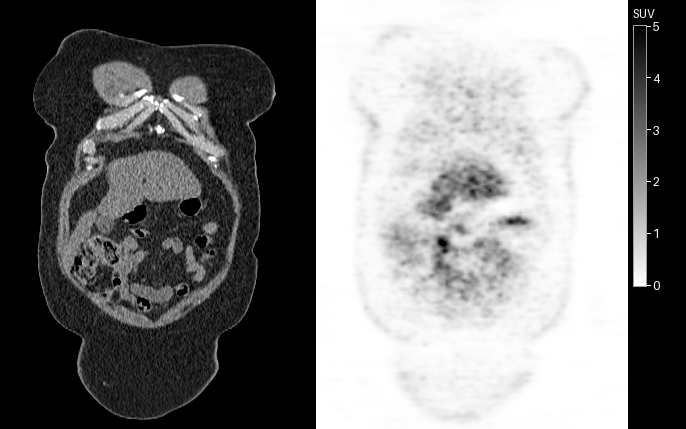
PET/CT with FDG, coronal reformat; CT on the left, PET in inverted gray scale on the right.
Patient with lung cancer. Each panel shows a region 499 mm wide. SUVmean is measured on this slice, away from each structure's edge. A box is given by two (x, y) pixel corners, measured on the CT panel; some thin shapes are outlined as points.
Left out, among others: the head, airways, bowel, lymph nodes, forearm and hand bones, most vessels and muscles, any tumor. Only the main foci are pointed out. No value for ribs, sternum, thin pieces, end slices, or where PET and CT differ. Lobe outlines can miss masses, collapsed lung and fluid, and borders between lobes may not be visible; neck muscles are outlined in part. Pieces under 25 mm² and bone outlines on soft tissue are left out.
The plane lies in the front part of the trunk.
| Structure | Location | Uptake |
|---|---|---|
| gallbladder | (96, 215)-(112, 231) | SUVmean about 0.7 |
| liver | (97, 152)-(199, 218) and (62, 210)-(95, 265) | SUVmean about 2.0 |
| stomach | (177, 197)-(203, 216) | SUVmean about 0.1; in or next to it: peak SUV 4.6 in this picture |
| sternum | (151, 96)-(162, 110) | - |
Further areas of uptake in the abdomen or pelvis: (122, 238)-(130, 246) and (127, 249)-(130, 252); brightest of these: peak over SUV 5, where the scale ends.